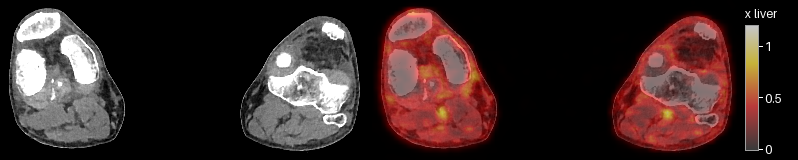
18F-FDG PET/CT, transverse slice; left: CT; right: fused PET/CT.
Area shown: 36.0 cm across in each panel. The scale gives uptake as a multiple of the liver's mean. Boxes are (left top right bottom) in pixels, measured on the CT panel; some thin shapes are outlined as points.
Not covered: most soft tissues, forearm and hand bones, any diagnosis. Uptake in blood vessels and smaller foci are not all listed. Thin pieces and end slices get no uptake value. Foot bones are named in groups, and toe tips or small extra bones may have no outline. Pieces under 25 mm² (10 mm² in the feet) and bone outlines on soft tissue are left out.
Knee region.
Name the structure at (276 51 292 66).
Left femur.
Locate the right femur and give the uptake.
At (61 34 97 86) and (17 50 46 96); mean uptake 0.1 times the liver's.
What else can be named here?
Right patella: (17 11 59 40); mean uptake 0.2 times the liver's
Left patella: (324 24 343 38)
Right tibia: (35 76 66 104)
Left tibia: (269 64 349 113); mean uptake 0.1 times the liver's
Left fibula: (322 113 346 127)